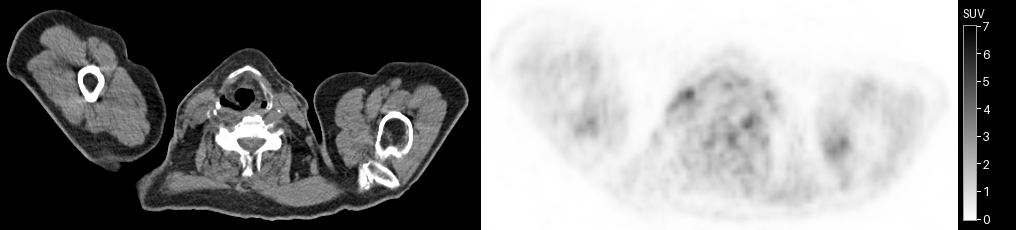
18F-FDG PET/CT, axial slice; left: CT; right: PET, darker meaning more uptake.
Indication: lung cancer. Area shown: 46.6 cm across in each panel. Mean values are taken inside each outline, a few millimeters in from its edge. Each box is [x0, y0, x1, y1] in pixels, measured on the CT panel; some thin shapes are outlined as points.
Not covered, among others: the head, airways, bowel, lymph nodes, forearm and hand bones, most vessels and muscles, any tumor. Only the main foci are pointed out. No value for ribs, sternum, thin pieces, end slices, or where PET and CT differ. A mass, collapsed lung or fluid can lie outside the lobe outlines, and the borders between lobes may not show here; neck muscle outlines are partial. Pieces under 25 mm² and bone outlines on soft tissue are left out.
Middle of the neck.
[{"structure": "left clavicle", "location": "[358, 165, 368, 188]"}, {"structure": "left humerus", "location": "[375, 111, 412, 162]", "uptake": "SUVmean 0.6"}, {"structure": "right humerus", "location": "[78, 65, 103, 102]", "uptake": "SUVmean 0.8"}, {"structure": "left scapula", "location": "[366, 158, 398, 188]", "uptake": "SUVmean 0.7"}, {"structure": "cervical vertebrae (parts of three levels)", "location": "[243, 116, 260, 121] and [215, 122, 282, 169] and [243, 170, 251, 175]", "uptake": "SUVmean 2.1"}]
A focus of increased uptake lies in the middle of the neck, right of the midline, in front of the spine, at [206, 92, 210, 97]; peak SUV 4.6 in this picture.